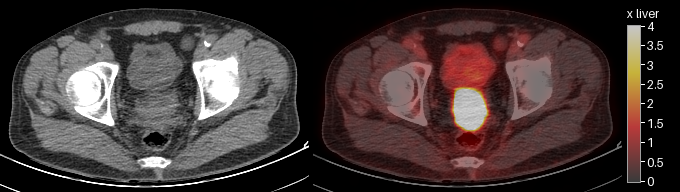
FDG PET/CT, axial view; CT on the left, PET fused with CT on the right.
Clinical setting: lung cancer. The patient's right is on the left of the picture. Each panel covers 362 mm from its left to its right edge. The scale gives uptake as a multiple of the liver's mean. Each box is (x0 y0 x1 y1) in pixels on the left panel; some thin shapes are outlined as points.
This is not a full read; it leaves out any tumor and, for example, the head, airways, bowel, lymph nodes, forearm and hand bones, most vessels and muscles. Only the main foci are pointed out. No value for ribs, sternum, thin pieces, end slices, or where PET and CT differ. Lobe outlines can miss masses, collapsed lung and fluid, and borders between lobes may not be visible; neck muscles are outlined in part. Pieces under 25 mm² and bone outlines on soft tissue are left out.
Pelvic level.
Outlined structures:
Left external iliac or femoral artery: (204 35 215 46)
Right external iliac or femoral artery: (91 39 102 49)
Left external iliac or femoral vein: (194 44 206 59)
Right external iliac or femoral vein: (101 46 112 60)
Left gluteus maximus: (177 104 274 167); about 0.3 x liver
Right gluteus maximus: (34 117 132 170); about 0.3 x liver
Left gluteus medius: (253 49 284 106); about 0.3 x liver
Right gluteus medius: (23 65 46 110); about 0.4 x liver
Left gluteus minimus: (238 51 259 103); about 0.3 x liver
Right gluteus minimus: (42 80 69 109)
Left iliopsoas muscle: (206 33 243 58); about 0.3 x liver
Right iliopsoas muscle: (66 41 96 62); about 0.3 x liver
Left iliac bone and acetabulum: (193 57 238 119); about 0.3 x liver
Right pelvic bone around the acetabulum: (75 62 117 125); about 0.5 x liver
Coccyx or lowest sacrum: (142 157 169 167)
Left femur: (214 77 230 91)
Right femur: (66 71 100 106); about 0.2 x liver
There is increased uptake at (139 87 175 130) (peak above the display maximum of 4 x liver).